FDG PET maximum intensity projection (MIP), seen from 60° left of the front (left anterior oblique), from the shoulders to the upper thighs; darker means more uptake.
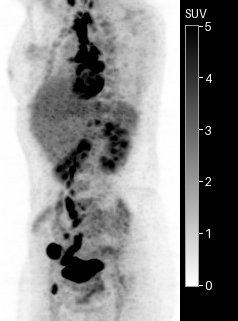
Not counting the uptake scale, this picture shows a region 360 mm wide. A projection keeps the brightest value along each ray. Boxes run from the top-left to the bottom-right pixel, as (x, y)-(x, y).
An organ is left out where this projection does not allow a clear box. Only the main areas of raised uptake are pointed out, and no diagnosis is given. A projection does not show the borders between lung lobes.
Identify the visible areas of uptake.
| Structure | Location | Uptake |
|---|---|---|
| heart | (50, 50)-(107, 102) | peak over SUV 5, where the scale ends |
| liver | (26, 73)-(107, 165) | projected value about SUV 2.8 |
| spleen | (104, 98)-(139, 137) | projected value about SUV 2.8 |
| left kidney | (94, 116)-(133, 176) | peak over SUV 5, where the scale ends |
| right kidney | (50, 131)-(95, 185) | peak over SUV 5, where the scale ends |
| urinary bladder | (59, 256)-(106, 288) | peak over SUV 5, where the scale ends |
An area of increased uptake lies in the chest, right of the midline, covering (67, 11)-(106, 73); peak over SUV 5, where the scale ends. Focal uptake in the lower neck, right of the midline, at (65, 0)-(76, 4): peak over SUV 5, where the scale ends. A focus of increased uptake lies in the lower neck or upper chest, left of the midline, at (87, 0)-(94, 9); peak SUV 4.9 in this picture.
Further increased uptake at (50, 283)-(58, 294) (peak over SUV 5, where the scale ends) lies outside the named organs, though on this projection it may overlap them. There is also increased uptake at (59, 232)-(84, 266), (64, 196)-(82, 228), (45, 242)-(63, 260) and (65, 156)-(76, 188) on this projection (brightest of these: peak over SUV 5, where the scale ends).